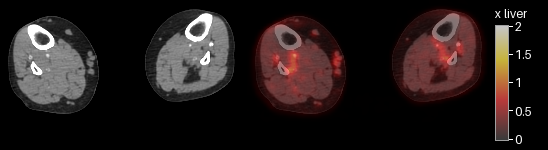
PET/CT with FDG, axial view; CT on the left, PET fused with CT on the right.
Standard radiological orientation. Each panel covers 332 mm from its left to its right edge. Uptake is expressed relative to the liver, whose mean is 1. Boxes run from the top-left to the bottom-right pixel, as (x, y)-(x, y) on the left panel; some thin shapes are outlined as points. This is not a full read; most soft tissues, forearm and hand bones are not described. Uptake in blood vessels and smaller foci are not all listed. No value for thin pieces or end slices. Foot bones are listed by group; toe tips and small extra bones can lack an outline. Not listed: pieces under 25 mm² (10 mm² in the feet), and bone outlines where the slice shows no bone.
Lower legs.
The left fibula is at (200, 52)-(209, 64). The right fibula is at (31, 62)-(41, 74). Left tibia (185, 13)-(212, 41): mean uptake 0.1 times the liver's. Right tibia (28, 24)-(53, 50): mean uptake 0.1 times the liver's.